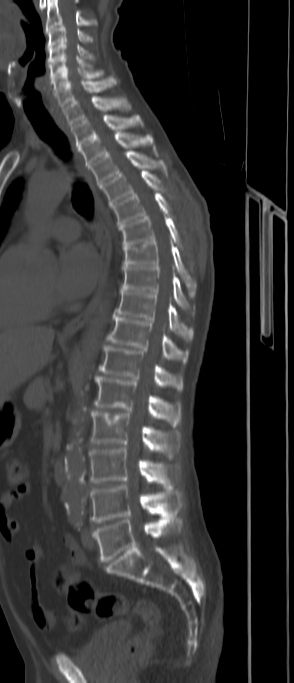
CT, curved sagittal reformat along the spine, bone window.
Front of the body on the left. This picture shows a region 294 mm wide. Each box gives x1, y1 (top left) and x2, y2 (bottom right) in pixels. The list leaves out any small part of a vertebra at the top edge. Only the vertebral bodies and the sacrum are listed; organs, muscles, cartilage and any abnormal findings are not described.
Vertebral levels from the top down:
C2: x1=46 y1=0 x2=62 y2=30 (only partly shown)
C3: x1=49 y1=28 x2=65 y2=44
C4: x1=49 y1=47 x2=64 y2=60
C5: x1=50 y1=60 x2=64 y2=73
C6: x1=52 y1=73 x2=67 y2=88
C7: x1=56 y1=88 x2=71 y2=104
T1: x1=65 y1=104 x2=83 y2=122
T2: x1=72 y1=122 x2=93 y2=142
T3: x1=80 y1=140 x2=104 y2=161
T4: x1=92 y1=158 x2=115 y2=181
T5: x1=104 y1=176 x2=130 y2=201
T6: x1=115 y1=197 x2=143 y2=222
T7: x1=122 y1=219 x2=153 y2=244
T8: x1=126 y1=243 x2=158 y2=264
T9: x1=124 y1=268 x2=158 y2=291
T10: x1=119 y1=292 x2=156 y2=319
T11: x1=110 y1=318 x2=150 y2=348
T12: x1=103 y1=349 x2=142 y2=376
L1: x1=97 y1=379 x2=135 y2=408
L2: x1=92 y1=413 x2=128 y2=443
L3: x1=91 y1=450 x2=127 y2=482
L4: x1=92 y1=486 x2=129 y2=520
L5: x1=96 y1=520 x2=133 y2=559
Sacrum and coccyx: x1=106 y1=542 x2=204 y2=657